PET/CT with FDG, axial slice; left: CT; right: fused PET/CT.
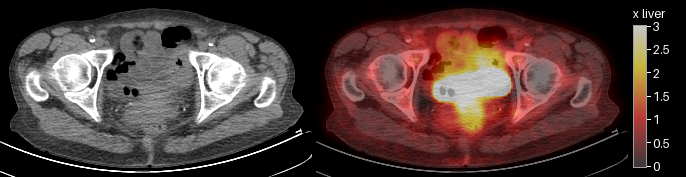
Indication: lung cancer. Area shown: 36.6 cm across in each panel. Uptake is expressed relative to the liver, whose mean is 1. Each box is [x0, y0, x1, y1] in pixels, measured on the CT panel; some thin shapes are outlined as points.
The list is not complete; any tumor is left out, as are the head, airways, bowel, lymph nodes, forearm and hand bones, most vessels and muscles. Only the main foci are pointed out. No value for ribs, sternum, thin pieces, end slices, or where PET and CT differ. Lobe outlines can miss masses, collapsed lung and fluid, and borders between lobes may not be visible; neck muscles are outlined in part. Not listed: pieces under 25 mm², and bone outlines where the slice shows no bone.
The slice passes through the pelvis.
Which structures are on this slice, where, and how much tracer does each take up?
Outlined structures:
- Urinary bladder: [141, 58, 174, 93]; peak above 3 times the liver's mean, the top of the scale
- Left external iliac or femoral artery: [207, 38, 214, 45]
- Right external iliac or femoral artery: [89, 35, 94, 42]
- Left external iliac or femoral vein: [199, 41, 207, 50]
- Right external iliac or femoral vein: [94, 38, 103, 46]
- Left gluteus maximus: outline 261,109 276,109 278,115 262,125 190,150 171,152 166,147 170,139 185,138 236,116; mean uptake 0.4 times the liver's
- Right gluteus maximus: outline 32,105 63,113 99,132 121,138 128,143 129,148 125,152 113,152 50,134 39,126 31,109; mean uptake 0.4 times the liver's
- Left iliopsoas: [215, 36, 246, 55]; mean uptake 0.5 times the liver's
- Right iliopsoas: [62, 33, 87, 50]; mean uptake 0.6 times the liver's
- Left hip bone around the acetabulum: [190, 51, 232, 122]; mean uptake 0.9 times the liver's
- Right hip bone around the acetabulum: outline 109,49 112,58 102,70 95,95 95,107 99,116 97,121 65,95 70,90 84,87 94,71 83,54; mean uptake 0.9 times the liver's
- Left femur: [208, 57, 247, 97] and [255, 77, 275, 106]; mean uptake 0.2 times the liver's
- Right femur: [49, 53, 91, 91] and [26, 71, 47, 100]; mean uptake 0.4 times the liver's
On PET there is increased uptake at [117, 50, 195, 125], in or next to the urinary bladder (peak above 3 times the liver's mean, the top of the scale).
There is also increased uptake at [154, 125, 159, 127] (peak uptake 2.1 times the liver's mean).